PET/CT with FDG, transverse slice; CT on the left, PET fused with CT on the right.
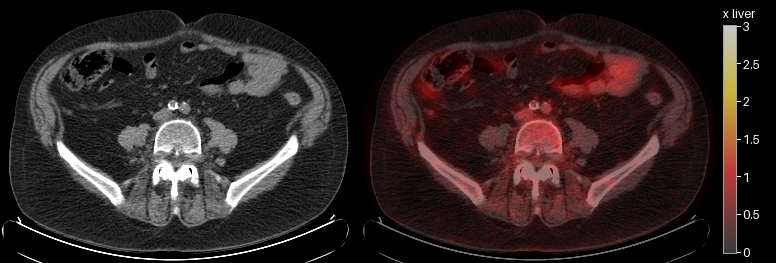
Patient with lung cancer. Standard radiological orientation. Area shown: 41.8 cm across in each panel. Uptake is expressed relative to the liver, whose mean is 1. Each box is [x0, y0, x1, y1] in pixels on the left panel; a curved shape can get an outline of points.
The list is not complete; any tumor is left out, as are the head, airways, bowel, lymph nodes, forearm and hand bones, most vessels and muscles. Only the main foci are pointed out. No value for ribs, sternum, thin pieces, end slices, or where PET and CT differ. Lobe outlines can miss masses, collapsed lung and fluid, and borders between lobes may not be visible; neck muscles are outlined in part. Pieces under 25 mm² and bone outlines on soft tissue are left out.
Lower abdomen, at the iliac crests.
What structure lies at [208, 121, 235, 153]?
Left psoas, mean uptake 0.3 times the liver's.
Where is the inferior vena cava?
At [158, 110, 164, 116].
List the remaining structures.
Right ilium: outline 58,141 86,167 116,184 122,201 115,205 94,184 78,173 60,154; mean uptake 0.5 times the liver's
Right gluteus medius: outline 66,168 73,170 92,184 100,195 90,193 79,186 69,177
Right deep back muscles: [126, 179, 170, 223]; mean uptake 0.4 times the liver's
Left deep back muscles: [182, 186, 224, 224]; mean uptake 0.4 times the liver's
Vertebrae (parts of two levels): [154, 120, 200, 154] and outline 166,165 174,173 185,167 190,173 190,176 176,181 176,195 174,197 171,194 172,181 160,175 and [152, 166, 159, 183] and [191, 166, 198, 183] and [215, 175, 219, 179]; mean uptake 0.8 times the liver's
Left ilium: outline 292,136 297,141 295,153 248,189 231,207 226,201 231,184 270,162; mean uptake 0.4 times the liver's
Right psoas: [121, 125, 148, 150]; mean uptake 0.3 times the liver's
Left common iliac artery: [179, 102, 189, 113]
Right common iliac artery: [168, 100, 177, 109]
Left gluteus medius: outline 287,162 291,164 290,170 277,185 254,198 246,198 252,189